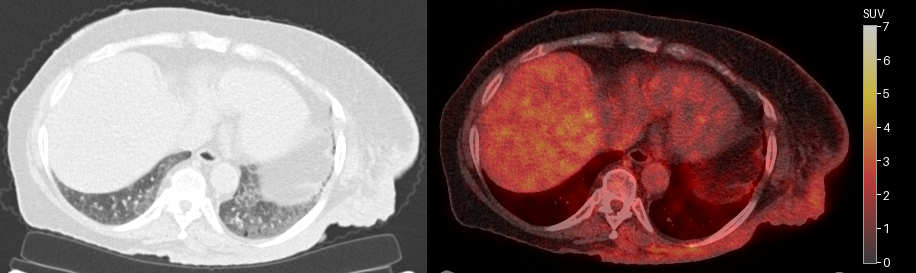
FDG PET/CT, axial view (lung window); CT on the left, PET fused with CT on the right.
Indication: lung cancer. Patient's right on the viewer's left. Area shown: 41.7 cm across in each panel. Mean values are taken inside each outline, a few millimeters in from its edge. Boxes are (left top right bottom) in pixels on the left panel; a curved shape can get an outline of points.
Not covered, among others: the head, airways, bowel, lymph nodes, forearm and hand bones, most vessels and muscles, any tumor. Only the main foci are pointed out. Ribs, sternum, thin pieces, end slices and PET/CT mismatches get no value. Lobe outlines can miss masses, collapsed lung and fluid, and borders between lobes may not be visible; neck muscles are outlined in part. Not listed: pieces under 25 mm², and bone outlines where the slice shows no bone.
Level of the lung bases and upper abdomen.
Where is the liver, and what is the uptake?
At (49 52 183 191); SUVmean 2.8.
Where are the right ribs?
At (89 47 109 62) and (52 75 71 103) and (39 127 49 174) and outline 166,190 169,192 169,200 155,217 131,228 118,228 143,215.
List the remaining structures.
Aorta: (210 163 238 193); SUVmean 2.0, below the liver
Right ventricle: (210 67 298 113); SUVmean 1.8, below the liver
Sternum: (198 34 227 51)
Right lower lobe: outline 182,150 189,150 191,154 168,170 154,191 151,205 134,219 118,225 85,216 65,199 58,186 60,181 84,194 106,194 128,186 161,158; SUVmean 1.1, well below the liver
Right atrium: (190 90 209 117)
Right deep back muscles: (142 217 177 237); SUVmean 1.6
Myocardium: (227 98 311 159); SUVmean 1.4, below the liver
Inferior vena cava: (178 124 206 149); SUVmean 2.4, similar to the liver
Vertebrae (parts of three levels): (169 169 205 216) and (175 214 197 228) and (179 231 185 237); SUVmean 2.0
Left ribs: (327 94 345 120) and (335 137 345 174) and (201 198 220 230) and outline 319,203 323,203 322,208 302,230 280,242 258,245 275,240 288,232
Left deep back muscles: (189 221 225 248); SUVmean 1.9
Left lower lobe: (219 164 322 239); SUVmean 1.3, below the liver
Left ventricle: (252 115 285 137)